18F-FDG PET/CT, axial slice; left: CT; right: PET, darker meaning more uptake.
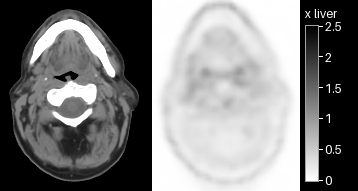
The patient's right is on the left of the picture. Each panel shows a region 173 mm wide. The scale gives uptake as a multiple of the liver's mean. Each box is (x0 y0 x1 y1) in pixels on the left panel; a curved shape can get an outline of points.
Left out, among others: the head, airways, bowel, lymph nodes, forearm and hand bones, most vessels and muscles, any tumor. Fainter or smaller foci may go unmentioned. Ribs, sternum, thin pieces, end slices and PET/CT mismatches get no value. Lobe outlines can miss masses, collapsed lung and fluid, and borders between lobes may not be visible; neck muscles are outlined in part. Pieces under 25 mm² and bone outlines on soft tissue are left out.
Level of the upper cervical spine.
| Structure | Location | Uptake |
|---|---|---|
| cervical vertebrae (parts of two levels) | (47 82 95 105) and (53 110 90 125) | mean uptake 0.4 times the liver's |